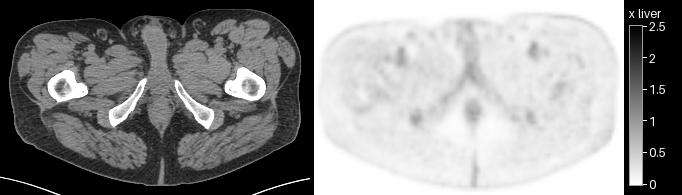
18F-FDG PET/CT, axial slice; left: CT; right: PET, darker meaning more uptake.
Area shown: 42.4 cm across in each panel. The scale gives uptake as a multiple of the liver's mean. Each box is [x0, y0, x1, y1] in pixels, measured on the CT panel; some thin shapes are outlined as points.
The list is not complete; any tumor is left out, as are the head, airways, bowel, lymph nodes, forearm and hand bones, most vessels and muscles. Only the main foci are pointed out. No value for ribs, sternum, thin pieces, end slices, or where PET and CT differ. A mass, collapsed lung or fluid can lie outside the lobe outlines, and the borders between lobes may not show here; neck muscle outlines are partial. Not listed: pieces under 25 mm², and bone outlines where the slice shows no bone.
Pelvis.
[{"structure": "left gluteus maximus", "location": "[181, 113, 274, 167]", "uptake": "mean uptake 0.2 times the liver's"}, {"structure": "right gluteus maximus", "location": "[47, 114, 143, 167]", "uptake": "mean uptake 0.2 times the liver's"}, {"structure": "left inferior pubic (ischiopubic) ramus and ischium", "location": "outline 175,80 181,84 190,98 212,110 214,114 208,128 186,108 177,94", "uptake": "mean uptake 0.4 times the liver's"}, {"structure": "right inferior pubic (ischiopubic) ramus and ischium", "location": "outline 144,78 146,82 134,108 123,120 114,125 111,124 109,111 127,100", "uptake": "mean uptake 0.4 times the liver's"}, {"structure": "left femur", "location": "[225, 67, 265, 100]", "uptake": "mean uptake 0.4 times the liver's"}, {"structure": "right femur", "location": "[48, 70, 87, 101]", "uptake": "mean uptake 0.4 times the liver's"}]